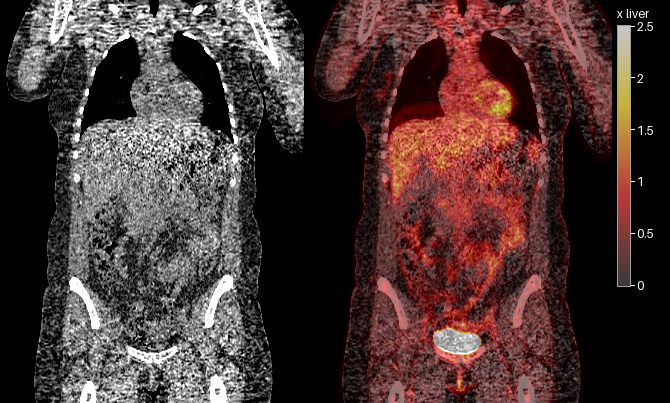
18F-FDG PET/CT, coronal slice; left: CT; right: fused PET/CT.
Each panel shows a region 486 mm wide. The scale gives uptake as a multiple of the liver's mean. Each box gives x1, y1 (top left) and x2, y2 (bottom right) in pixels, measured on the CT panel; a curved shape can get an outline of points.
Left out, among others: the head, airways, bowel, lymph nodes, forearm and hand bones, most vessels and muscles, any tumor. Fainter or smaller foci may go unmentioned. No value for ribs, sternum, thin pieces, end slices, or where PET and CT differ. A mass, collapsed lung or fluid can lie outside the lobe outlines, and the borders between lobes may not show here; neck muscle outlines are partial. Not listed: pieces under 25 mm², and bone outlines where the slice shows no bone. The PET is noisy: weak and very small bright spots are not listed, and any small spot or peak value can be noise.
The plane lies in the front part of the trunk.
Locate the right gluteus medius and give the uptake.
At x1=62 y1=299 x2=77 y2=345; mean uptake 0.3 times the liver's.
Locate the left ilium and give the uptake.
Outline 225,274 231,277 232,286 218,297 211,318 211,326 207,327 204,323 204,317 214,298 219,281; mean uptake 0.6 times the liver's.
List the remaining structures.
Left lower lobe: outline 211,120 227,122 231,143 221,131 212,129 209,126 200,125 200,122 210,122
Left gluteus minimus: x1=214 y1=297 x2=225 y2=324; mean uptake 0.3 times the liver's
Right upper lobe: x1=92 y1=40 x2=138 y2=85; mean uptake 0.2 times the liver's
Right ventricle: x1=152 y1=97 x2=165 y2=119; mean uptake 0.9 times the liver's
Left femur: x1=209 y1=375 x2=225 y2=402; mean uptake 0.3 times the liver's
Right lower lobe: x1=81 y1=126 x2=87 y2=132
Left pubic bone: x1=153 y1=346 x2=176 y2=364; mean uptake 1.0 times the liver's
Left ventricle: x1=162 y1=84 x2=197 y2=119; mean uptake 1.2 times the liver's
Left gluteus medius: x1=219 y1=290 x2=241 y2=338; mean uptake 0.3 times the liver's
Right pubic bone: x1=128 y1=347 x2=151 y2=362; mean uptake 0.9 times the liver's
Right thyroid lobe: x1=143 y1=0 x2=150 y2=18
Liver: x1=79 y1=120 x2=204 y2=222; here 0.9 times the whole liver's mean
Right femur: x1=79 y1=381 x2=95 y2=402; mean uptake 0.3 times the liver's
Left upper lobe: x1=170 y1=35 x2=227 y2=121; mean uptake 0.2 times the liver's
Right clavicle: x1=109 y1=4 x2=117 y2=14
Right iliopsoas: x1=88 y1=290 x2=114 y2=340 and x1=90 y1=346 x2=103 y2=370; mean uptake 0.3 times the liver's
Left clavicle: x1=194 y1=6 x2=202 y2=14
Right gluteus minimus: x1=76 y1=295 x2=87 y2=329; mean uptake 0.3 times the liver's
Right ribs: x1=117 y1=32 x2=128 y2=41 and x1=103 y1=50 x2=106 y2=58 and x1=92 y1=67 x2=94 y2=75 and x1=85 y1=89 x2=88 y2=94 and x1=80 y1=107 x2=83 y2=112 and x1=77 y1=119 x2=80 y2=125 and x1=75 y1=133 x2=78 y2=140 and x1=73 y1=151 x2=76 y2=157 and x1=74 y1=173 x2=78 y2=181
Stomach: x1=182 y1=132 x2=211 y2=163; mean uptake 0.6 times the liver's
Pancreas: x1=129 y1=166 x2=185 y2=210; mean uptake 0.8 times the liver's
Right common iliac artery: x1=142 y1=245 x2=150 y2=257
Left external iliac or femoral artery: x1=181 y1=317 x2=187 y2=326
Right humerus: x1=50 y1=0 x2=71 y2=43; mean uptake 0.4 times the liver's
Left external iliac or femoral vein: x1=181 y1=325 x2=187 y2=340
Urinary bladder: x1=147 y1=344 x2=165 y2=349
Portal and splenic vein: x1=140 y1=170 x2=146 y2=173 and x1=133 y1=157 x2=138 y2=160
Right external iliac artery: x1=115 y1=314 x2=120 y2=320
Left iliopsoas: x1=188 y1=278 x2=219 y2=370; mean uptake 0.3 times the liver's
Right ilium: outline 71,277 78,278 91,300 99,322 97,329 91,326 90,315 82,297 70,289 68,281; mean uptake 0.6 times the liver's
Left ribs: x1=184 y1=32 x2=194 y2=39 and x1=204 y1=47 x2=208 y2=53 and x1=216 y1=63 x2=220 y2=69 and x1=223 y1=84 x2=225 y2=90 and x1=228 y1=106 x2=231 y2=110 and x1=230 y1=119 x2=233 y2=125 and x1=233 y1=135 x2=236 y2=143 and x1=233 y1=154 x2=235 y2=162 and x1=230 y1=179 x2=234 y2=185
Left humerus: outline 240,0 258,1 261,21 274,48 278,68 275,68 267,58 256,40 252,26 239,11; mean uptake 0.4 times the liver's
Myocardium: outline 172,79 188,79 196,84 201,92 203,110 200,118 194,124 176,124 164,115 162,95 176,119 191,120 195,118 198,112 198,98 195,89 187,83 171,87 168,84; mean uptake 1.0 times the liver's
Left thyroid lobe: x1=155 y1=1 x2=163 y2=21
Right external iliac or femoral vein: x1=115 y1=321 x2=121 y2=336
Aorta: x1=143 y1=51 x2=160 y2=77 and x1=150 y1=229 x2=155 y2=241 and x1=151 y1=85 x2=157 y2=88; mean uptake 0.8 times the liver's
Right atrium: x1=129 y1=76 x2=158 y2=118; mean uptake 0.8 times the liver's
Right middle lobe: x1=81 y1=82 x2=134 y2=126; mean uptake 0.3 times the liver's
Main pulmonary artery: x1=162 y1=62 x2=175 y2=78; mean uptake 0.9 times the liver's
Spleen: x1=218 y1=147 x2=229 y2=170; mean uptake 0.7 times the liver's
Increased uptake in or close to the urinary bladder lies at x1=125 y1=328 x2=172 y2=354; peak over 2.5 x liver, where the scale ends. The bladder's uptake reaches beyond its CT outline.